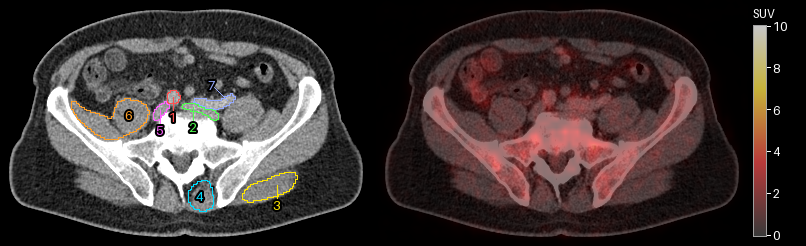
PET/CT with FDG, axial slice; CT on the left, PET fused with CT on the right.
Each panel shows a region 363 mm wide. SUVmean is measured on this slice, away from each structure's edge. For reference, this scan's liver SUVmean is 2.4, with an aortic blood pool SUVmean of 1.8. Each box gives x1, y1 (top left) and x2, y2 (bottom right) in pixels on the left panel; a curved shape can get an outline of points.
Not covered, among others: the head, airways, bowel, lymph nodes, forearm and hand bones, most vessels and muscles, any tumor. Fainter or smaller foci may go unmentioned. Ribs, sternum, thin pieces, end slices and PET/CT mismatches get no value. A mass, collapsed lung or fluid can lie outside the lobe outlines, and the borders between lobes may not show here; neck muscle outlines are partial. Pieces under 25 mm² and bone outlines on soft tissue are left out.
The slice passes through the pelvis.
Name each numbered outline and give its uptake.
1: right iliac artery
2: left iliac vein
3: left gluteus maximus, SUVmean about 0.7
4: left deep back muscles, SUVmean about 0.7
5: right common iliac vein
6: right iliopsoas, SUVmean about 0.9
7: left iliac artery
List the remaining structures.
Right deep back muscles: x1=156 y1=178 x2=178 y2=209; SUVmean about 1.0
Right gluteus maximus: x1=73 y1=170 x2=127 y2=203; SUVmean about 0.7
Left gluteus medius: outline 321,106 326,110 326,132 317,151 286,168 256,175 256,170 268,156 297,133; SUVmean about 0.9
Right gluteus medius: outline 47,118 52,118 72,133 107,164 113,174 100,174 60,154 48,137; SUVmean about 0.8
Left iliopsoas: x1=222 y1=87 x2=298 y2=139; SUVmean about 0.9
Left ilium: outline 304,76 312,76 320,87 320,102 312,114 256,164 230,202 217,205 219,176 241,157 244,141 260,143 269,140 287,125 298,108 299,81; SUVmean about 1.9
Right ilium: outline 57,86 67,89 70,109 91,135 107,143 121,141 126,157 146,172 152,183 152,205 145,205 137,199 121,176 50,111 48,96; SUVmean about 1.9
Sacrum: x1=124 y1=115 x2=241 y2=194; SUVmean about 2.3